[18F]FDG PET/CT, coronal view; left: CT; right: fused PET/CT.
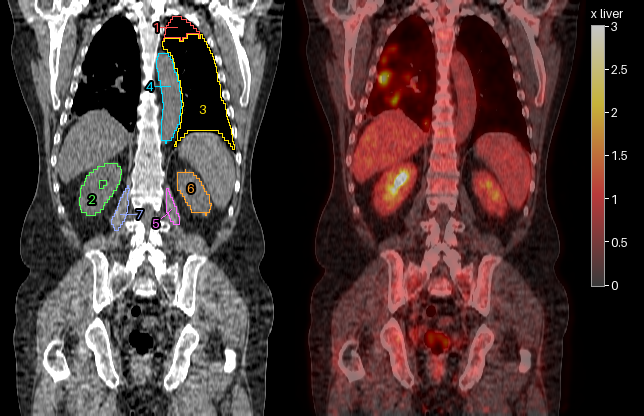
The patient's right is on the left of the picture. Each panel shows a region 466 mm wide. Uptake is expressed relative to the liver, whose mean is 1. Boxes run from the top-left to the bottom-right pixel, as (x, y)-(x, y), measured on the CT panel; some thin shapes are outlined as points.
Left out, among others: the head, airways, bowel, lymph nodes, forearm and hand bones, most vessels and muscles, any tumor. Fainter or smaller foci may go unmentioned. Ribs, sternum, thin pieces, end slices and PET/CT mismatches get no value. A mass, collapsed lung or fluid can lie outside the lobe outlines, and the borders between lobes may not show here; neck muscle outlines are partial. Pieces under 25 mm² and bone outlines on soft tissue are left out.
The plane lies in the back part of the trunk.
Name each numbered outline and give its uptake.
1: left upper lobe, mean uptake 0.2 times the liver's
2: right kidney, mean uptake 1.5 times the liver's
3: left lower lobe, mean uptake 0.3 times the liver's
4: aorta, mean uptake 0.7 times the liver's
5: left psoas, mean uptake 0.3 times the liver's
6: left kidney, mean uptake 1.2 times the liver's
7: right psoas, mean uptake 0.3 times the liver's
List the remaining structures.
Liver: (57, 109)-(127, 184); mean uptake on this slice 1.1 times the whole liver's mean
Right lower lobe: (70, 34)-(140, 130); mean uptake 0.6 times the liver's away from the focus
Right upper lobe: outline (114, 16) (118, 16) (118, 18) (119, 19) (127, 19) (127, 21) (129, 22) (130, 27) (132, 28) (132, 30) (134, 31) (134, 37) (135, 38) (136, 43) (137, 44) (137, 49) (138, 50) (138, 52) (133, 52) (133, 50) (132, 49) (130, 49) (130, 44) (128, 43) (128, 38) (126, 37) (126, 34) (125, 33) (117, 33) (116, 34) (116, 37) (114, 37) (113, 38) (113, 40) (110, 40) (109, 41) (109, 43) (105, 43) (104, 44) (104, 46) (101, 46) (100, 47) (100, 49) (96, 49) (95, 50) (95, 52) (93, 52) (92, 53) (92, 55) (90, 56) (90, 58) (86, 58) (85, 59) (85, 62) (85, 56) (86, 55) (86, 53) (88, 52) (88, 50) (89, 49) (90, 44) (92, 43) (92, 41) (94, 40) (94, 38) (96, 37) (96, 34) (97, 33) (97, 31) (99, 31) (100, 30) (100, 28) (102, 28) (103, 27) (103, 25) (105, 24) (105, 22) (109, 22) (110, 21) (110, 19) (113, 19) (114, 18); mean uptake 0.3 times the liver's outside the focus
Spleen: (178, 131)-(234, 209); mean uptake 0.8 times the liver's
Right gluteus maximus: (40, 319)-(47, 327)
Left gluteus medius: (199, 263)-(245, 343); mean uptake 0.3 times the liver's
Right gluteus medius: (40, 256)-(91, 343); mean uptake 0.3 times the liver's
Left hip bone: (163, 325)-(198, 390); mean uptake 0.7 times the liver's
Left ilium: (177, 253)-(206, 315); mean uptake 0.8 times the liver's
Right ilium, acetabulum and ischium: (85, 316)-(118, 387); mean uptake 0.9 times the liver's
Right ilium: (86, 250)-(109, 312); mean uptake 0.8 times the liver's
Sacrum: (108, 263)-(155, 299) and (155, 266)-(179, 302); mean uptake 0.8 times the liver's
Left clavicle: (202, 0)-(209, 2)
Right clavicle: (78, 0)-(87, 5)
Left femur: (224, 350)-(234, 374)
Right femur: (43, 341)-(69, 384); mean uptake 0.3 times the liver's
Left humerus: (228, 0)-(256, 18); mean uptake 0.2 times the liver's
Right humerus: (34, 0)-(61, 21); mean uptake 0.2 times the liver's
Left scapula: outline (210, 0) (227, 3) (230, 12) (234, 16) (239, 16) (240, 19) (243, 19) (239, 43) (244, 50) (250, 72) (249, 90) (245, 105) (241, 105) (240, 102) (244, 84) (235, 41) (225, 19) (210, 12); mean uptake 0.5 times the liver's
Right scapula: outline (72, 0) (77, 0) (81, 8) (77, 15) (71, 15) (67, 19) (62, 34) (58, 53) (58, 74) (55, 81) (55, 93) (59, 100) (59, 105) (58, 108) (54, 108) (49, 68) (51, 38) (48, 22) (50, 19) (57, 19) (62, 6) (69, 6); mean uptake 0.7 times the liver's
Vertebrae (parts of 17 levels): (124, 0)-(141, 8) and (152, 0)-(170, 8) and (136, 9)-(162, 27) and (140, 28)-(159, 43) and (142, 44)-(157, 55) and (142, 56)-(155, 68) and (144, 69)-(151, 83) and (143, 84)-(153, 96) and (140, 97)-(156, 108) and (140, 113)-(156, 124) and (139, 125)-(158, 140) and (136, 141)-(160, 155) and (133, 160)-(163, 174) and (130, 178)-(162, 196) and (132, 197)-(160, 209) and (126, 219)-(143, 243) and (150, 219)-(168, 243) and (130, 235)-(134, 246) and (157, 235)-(162, 246) and (133, 244)-(162, 262) and (129, 250)-(143, 268) and (162, 253)-(165, 259) and (148, 256)-(161, 268); mean uptake 1.0 times the liver's
Right ribs: (114, 3)-(122, 8) and (127, 13)-(133, 18) and (92, 25)-(99, 33) and (134, 25)-(137, 30) and (81, 47)-(86, 55) and (74, 66)-(79, 74) and (70, 81)-(76, 93) and (65, 100)-(72, 108) and (60, 116)-(66, 124) and (54, 134)-(58, 143) and (51, 156)-(55, 165) and (54, 185)-(57, 190) and (59, 206)-(63, 212)
Left ribs: (165, 9)-(176, 15) and (188, 16)-(198, 24) and (160, 25)-(163, 33) and (207, 38)-(212, 46) and (216, 56)-(220, 65) and (218, 72)-(224, 80) and (222, 91)-(228, 99) and (227, 106)-(233, 118) and (232, 128)-(236, 137) and (237, 153)-(240, 162) and (235, 181)-(239, 190) and (229, 206)-(232, 215)
On PET there is increased uptake at (93, 172)-(113, 193), in or next to the right kidney (peak above 3 times the liver's mean, the top of the scale).
There is a focus of increased uptake in the right lung field, in or next to the right lower lobe (peak uptake 2.8 times the liver's mean), at (84, 69)-(96, 87). A focus of increased uptake lies in the right lung field, in or next to the right lower lobe, at (97, 94)-(103, 102); peak uptake 2.2 times the liver's mean. Focal uptake at the edge of the right lower lobe, at (87, 56)-(90, 62): peak uptake 1.5 times the liver's mean. A focus of increased uptake lies in the right upper lobe, at (97, 47)-(99, 49); peak uptake 1.4 times the liver's mean.